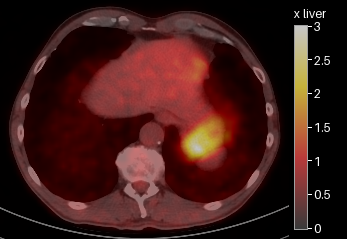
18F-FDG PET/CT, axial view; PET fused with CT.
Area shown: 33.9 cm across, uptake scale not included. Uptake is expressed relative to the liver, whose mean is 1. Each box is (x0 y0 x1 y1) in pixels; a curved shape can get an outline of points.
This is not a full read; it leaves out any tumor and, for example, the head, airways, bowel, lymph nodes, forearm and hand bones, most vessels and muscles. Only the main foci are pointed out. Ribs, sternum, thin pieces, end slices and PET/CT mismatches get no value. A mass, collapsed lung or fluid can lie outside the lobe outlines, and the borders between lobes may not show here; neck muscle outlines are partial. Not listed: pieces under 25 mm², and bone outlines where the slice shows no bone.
Level of the lung bases and upper abdomen.
[{"structure": "liver", "location": "(93 39 201 118)", "uptake": "here 0.9 times the whole liver's mean"}, {"structure": "left lower lobe", "location": "(162 60 266 201)", "uptake": "mean uptake 0.3 times the liver's"}, {"structure": "right lower lobe", "location": "(24 57 151 201)", "uptake": "mean uptake 0.3 times the liver's"}, {"structure": "right middle lobe", "location": "(50 27 131 60)", "uptake": "mean uptake 0.2 times the liver's"}, {"structure": "left upper lobe", "location": "(216 45 241 59)"}, {"structure": "spleen", "location": "(201 152 220 167)"}, {"structure": "stomach", "location": "(183 120 227 159)", "uptake": "mean uptake 2.2 times the liver's away from the focus"}, {"structure": "aorta", "location": "(139 123 164 145)", "uptake": "mean uptake 0.6 times the liver's"}, {"structure": "inferior vena cava", "location": "(119 100 140 114)", "uptake": "mean uptake 0.6 times the liver's"}, {"structure": "left deep back muscles", "location": "(147 196 199 220)", "uptake": "mean uptake 0.5 times the liver's"}, {"structure": "right deep back muscles", "location": "(92 197 137 218)", "uptake": "mean uptake 0.4 times the liver's"}, {"structure": "vertebrae (parts of two levels)", "location": "(120 147 161 192) and (125 184 133 192) and (127 192 155 216)"}, {"structure": "right ribs", "location": "(34 57 45 73) and (21 94 28 108) and (18 125 23 141) and (28 166 39 184) and (68 202 87 209)"}, {"structure": "left ribs", "location": "(253 67 264 82) and (266 103 272 115) and (266 133 272 146) and (247 170 258 186) and (204 202 221 209)"}]
There is a focus of increased uptake over the stomach (peak over 3 x liver, where the scale ends), at (186 142 205 155).